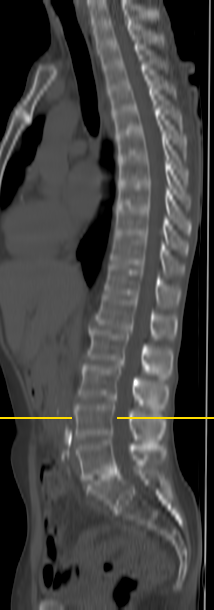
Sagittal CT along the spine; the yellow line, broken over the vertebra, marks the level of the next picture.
Level: L4.
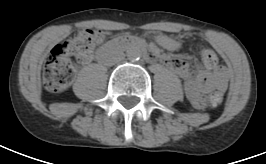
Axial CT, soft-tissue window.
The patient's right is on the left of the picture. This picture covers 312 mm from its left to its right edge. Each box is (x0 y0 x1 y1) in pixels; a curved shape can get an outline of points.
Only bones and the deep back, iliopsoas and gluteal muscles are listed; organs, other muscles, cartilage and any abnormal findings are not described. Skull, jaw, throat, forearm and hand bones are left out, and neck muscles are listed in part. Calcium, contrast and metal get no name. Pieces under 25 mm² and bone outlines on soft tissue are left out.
On this slice:
- L4 vertebra: outline 123,64 138,65 144,69 149,77 150,96 170,111 153,108 148,117 144,118 142,111 136,109 130,119 131,136 127,139 124,113 116,108 108,114 94,102 108,93 113,71
- Left deep back muscles: (135 115 184 145)
- Right deep back muscles: (73 110 123 143)
- Left psoas: (153 66 180 105)
- Right psoas: (74 64 106 98)